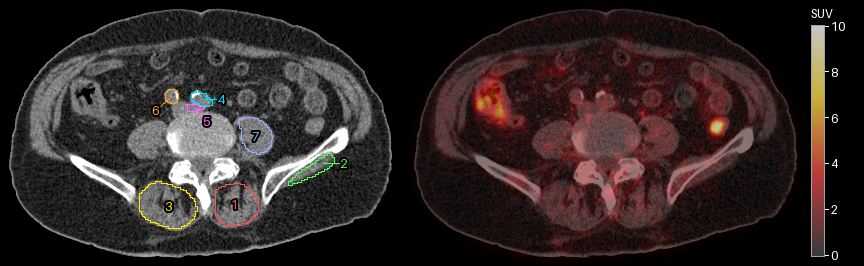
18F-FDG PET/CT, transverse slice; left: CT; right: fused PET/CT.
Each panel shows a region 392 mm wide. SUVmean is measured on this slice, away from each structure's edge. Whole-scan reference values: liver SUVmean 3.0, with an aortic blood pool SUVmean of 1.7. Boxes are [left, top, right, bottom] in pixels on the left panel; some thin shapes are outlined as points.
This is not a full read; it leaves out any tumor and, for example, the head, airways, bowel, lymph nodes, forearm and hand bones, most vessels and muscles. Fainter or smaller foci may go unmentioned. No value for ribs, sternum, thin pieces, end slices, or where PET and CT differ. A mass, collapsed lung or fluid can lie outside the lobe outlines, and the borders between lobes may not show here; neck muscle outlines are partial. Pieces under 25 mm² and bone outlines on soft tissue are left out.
Level of the iliac crests.
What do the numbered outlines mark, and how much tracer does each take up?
1: left deep back muscles, SUVmean 1.1
2: left gluteus medius, SUVmean 0.7
3: right deep back muscles, SUVmean 1.0
4: left common iliac artery
5: left common iliac vein
6: right common iliac artery
7: left psoas, SUVmean 1.4
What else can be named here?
Right common iliac vein: [173, 103, 186, 116]
Right psoas: [130, 121, 164, 157]; SUVmean 1.2
Left ilium: outline 344,126 347,142 340,151 325,152 314,162 302,166 278,186 267,203 262,202 262,184 270,170 303,160; SUVmean 1.3
Right ilium: outline 68,153 126,181 135,189 134,200 128,202 120,192 82,171 71,162; SUVmean 1.2
Vertebrae (parts of two levels): [167, 133, 177, 149] and [215, 158, 238, 174] and [168, 160, 189, 180] and [210, 167, 232, 182] and outline 187,169 194,173 199,186 203,184 206,187 209,195 209,205 206,208 202,208 201,200 196,194 198,189 194,183 175,182 176,175; SUVmean 1.8
There is increased uptake outside the named organs at [72, 90, 89, 109], [305, 120, 318, 134] and [90, 101, 98, 118] (highest among them: peak above SUV 10, the top of the scale).